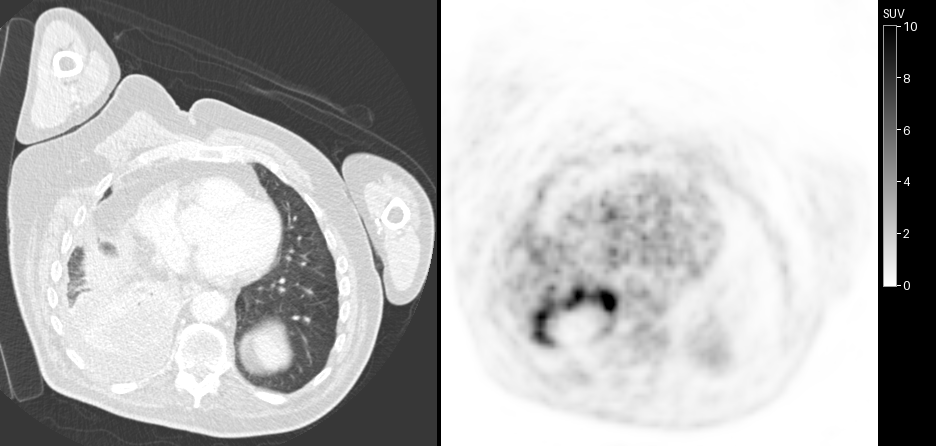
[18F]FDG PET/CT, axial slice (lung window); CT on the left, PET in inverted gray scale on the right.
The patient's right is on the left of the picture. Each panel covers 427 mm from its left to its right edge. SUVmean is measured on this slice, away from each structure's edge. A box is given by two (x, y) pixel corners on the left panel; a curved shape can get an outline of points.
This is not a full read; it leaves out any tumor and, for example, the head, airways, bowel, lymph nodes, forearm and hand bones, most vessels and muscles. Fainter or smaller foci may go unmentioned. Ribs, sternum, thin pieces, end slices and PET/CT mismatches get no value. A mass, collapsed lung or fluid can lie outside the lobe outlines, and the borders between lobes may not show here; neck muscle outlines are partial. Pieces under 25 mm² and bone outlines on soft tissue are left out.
Level of the lung bases and upper abdomen.
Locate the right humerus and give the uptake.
At (53, 51)-(82, 77); SUVmean 0.2.
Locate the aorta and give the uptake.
At (191, 291)-(228, 321) and (179, 210)-(202, 229); SUVmean 2.6.
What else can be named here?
Spleen: (256, 336)-(282, 364)
Left upper lobe: (251, 162)-(336, 283); SUVmean 0.4
Inferior vena cava: (163, 259)-(184, 270)
Liver: (100, 277)-(108, 286) and (103, 264)-(113, 270)
Right lower lobe: (68, 251)-(82, 275)
Right atrium: (134, 191)-(187, 267); SUVmean 2.9
Right ventricle: (174, 176)-(250, 210); SUVmean 2.4
Right middle lobe: (104, 188)-(112, 198)
Left atrium: (196, 241)-(235, 276); SUVmean 2.9
Vertebra: (176, 324)-(225, 406); SUVmean 1.8
Myocardium: outline (245, 199) (269, 202) (278, 210) (281, 240) (267, 266) (250, 275) (239, 275) (237, 268) (255, 259) (265, 247) (270, 235) (270, 221) (261, 210) (249, 210) (235, 220) (223, 223) (211, 215) (211, 211); SUVmean 2.1
Left deep back muscles: (205, 387)-(248, 415); SUVmean 0.6
Left lower lobe: (234, 270)-(338, 392); SUVmean 0.5
Sternum: (196, 150)-(225, 160)
Left ventricle: (203, 211)-(269, 269); SUVmean 2.4
Left ribs: (271, 164)-(287, 181) and (305, 196)-(321, 216) and (325, 231)-(335, 247) and (337, 257)-(347, 272) and (340, 277)-(349, 295) and (340, 304)-(349, 321) and (334, 334)-(344, 350) and (313, 368)-(330, 384) and (257, 391)-(282, 403)
Right deep back muscles: (143, 382)-(190, 410); SUVmean 0.8
Left humerus: (381, 198)-(410, 228); SUVmean 0.6
Right ribs: (134, 156)-(144, 164) and (96, 174)-(110, 195) and (74, 207)-(84, 224) and (62, 233)-(71, 252) and (52, 262)-(61, 280) and (48, 288)-(56, 307) and (52, 318)-(61, 333) and (68, 351)-(82, 367) and (113, 384)-(136, 392)
Increased uptake in the lower chest or upper abdomen, right of the midline covers (91, 284)-(178, 345) (peak above SUV 10, the top of the scale).